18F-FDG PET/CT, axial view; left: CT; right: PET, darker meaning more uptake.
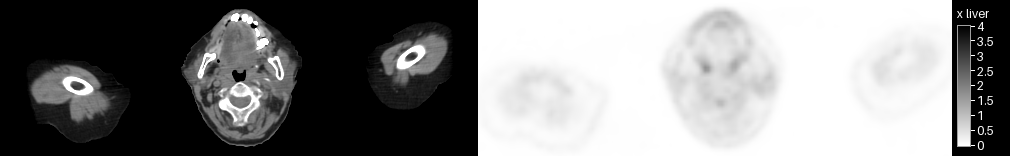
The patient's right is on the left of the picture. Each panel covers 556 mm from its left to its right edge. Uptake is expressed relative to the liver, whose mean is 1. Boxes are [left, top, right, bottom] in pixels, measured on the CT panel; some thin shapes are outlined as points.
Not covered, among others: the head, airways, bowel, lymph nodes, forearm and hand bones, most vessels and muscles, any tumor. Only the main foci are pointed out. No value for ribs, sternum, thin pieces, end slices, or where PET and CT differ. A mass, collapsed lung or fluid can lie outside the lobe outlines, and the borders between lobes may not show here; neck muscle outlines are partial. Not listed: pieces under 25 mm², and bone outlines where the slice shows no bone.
Level of the upper cervical spine.
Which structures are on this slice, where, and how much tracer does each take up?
The left humerus is at [398, 45, 425, 68], mean uptake 0.4 times the liver's. Right humerus [62, 77, 92, 94]: mean uptake 0.4 times the liver's. Cervical vertebrae (parts of two levels) at [222, 82, 260, 126] and [219, 88, 225, 96] and [219, 101, 222, 107].
There is a focus of increased uptake at the level of the upper neck, right of the midline, in front of the spine (peak uptake 1.7 times the liver's mean), at [225, 64, 231, 71].